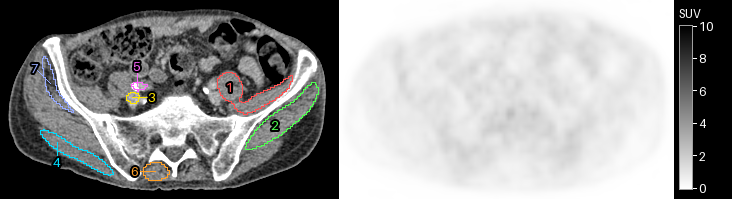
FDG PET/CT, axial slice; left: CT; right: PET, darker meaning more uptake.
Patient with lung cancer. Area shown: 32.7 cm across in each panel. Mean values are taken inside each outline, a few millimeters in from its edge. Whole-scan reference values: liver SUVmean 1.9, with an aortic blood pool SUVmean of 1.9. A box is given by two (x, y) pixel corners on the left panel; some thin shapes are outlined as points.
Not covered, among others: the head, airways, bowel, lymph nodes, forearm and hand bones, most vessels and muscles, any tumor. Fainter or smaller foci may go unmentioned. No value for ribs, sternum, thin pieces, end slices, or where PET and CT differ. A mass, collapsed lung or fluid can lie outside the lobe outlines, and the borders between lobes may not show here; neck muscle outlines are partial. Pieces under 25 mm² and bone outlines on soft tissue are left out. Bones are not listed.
Pelvic level.
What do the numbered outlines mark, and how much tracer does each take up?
1: left iliopsoas, SUVmean 1.0
2: left gluteus medius, SUVmean 0.7
3: right iliac vein
4: right gluteus maximus, SUVmean 0.7
5: right iliac artery
6: right deep back muscles, SUVmean 0.7
7: right gluteus minimus, SUVmean 0.7
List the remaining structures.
Left iliac artery: (208, 81)-(216, 89)
Left iliac vein: (208, 92)-(221, 104)
Left deep back muscles: (180, 161)-(207, 180); SUVmean 0.8
Left gluteus maximus: (239, 141)-(279, 171); SUVmean 0.7
Right gluteus medius: outline (29, 76) (39, 82) (47, 97) (60, 110) (92, 132) (98, 141) (98, 149) (79, 145) (31, 114) (25, 97) (25, 81); SUVmean 0.8
Right iliopsoas: (68, 72)-(130, 111); SUVmean 1.1